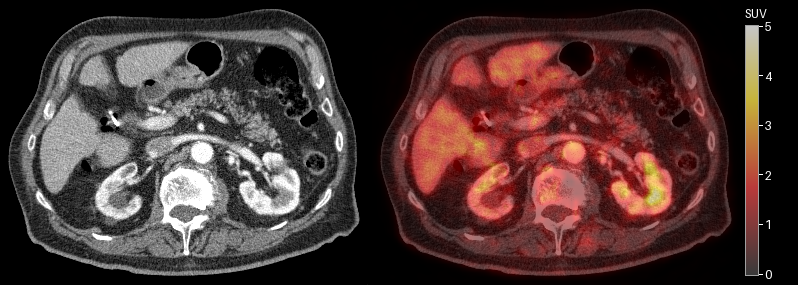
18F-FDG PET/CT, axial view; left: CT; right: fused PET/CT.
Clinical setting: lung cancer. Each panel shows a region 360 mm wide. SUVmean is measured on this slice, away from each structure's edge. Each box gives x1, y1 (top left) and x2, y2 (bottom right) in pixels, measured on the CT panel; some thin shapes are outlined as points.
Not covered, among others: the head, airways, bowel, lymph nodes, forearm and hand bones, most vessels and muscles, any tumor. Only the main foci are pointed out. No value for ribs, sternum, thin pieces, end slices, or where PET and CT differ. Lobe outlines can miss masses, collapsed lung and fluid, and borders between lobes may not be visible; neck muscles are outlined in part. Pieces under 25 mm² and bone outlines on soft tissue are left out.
The slice passes through the abdomen.
Left kidney x1=238 y1=153 x2=299 y2=215: SUVmean 2.8, above the liver. The right kidney is at x1=95 y1=163 x2=142 y2=219, SUVmean 2.1, similar to the liver. Liver, x1=40 y1=96 x2=130 y2=193 and x1=115 y1=42 x2=190 y2=87 and x1=80 y1=56 x2=110 y2=87, SUVmean 2.1. Pancreas, outline 223,88 234,91 237,104 246,111 259,113 263,120 267,120 276,131 279,142 271,145 267,141 247,138 243,133 244,125 224,112 223,105 207,104 191,110 188,115 174,113 174,106 191,94 203,89 220,93, SUVmean 1.1, below the liver. Stomach, x1=144 y1=40 x2=223 y2=93, SUVmean 0.9, below the liver. The aorta is at x1=191 y1=142 x2=213 y2=162, SUVmean 2.3, similar to the liver. Inferior vena cava, x1=144 y1=137 x2=174 y2=156, SUVmean 1.8, similar to the liver. Portal and splenic vein, x1=140 y1=116 x2=174 y2=130 and x1=209 y1=111 x2=228 y2=122, SUVmean 1.8, similar to the liver. Left deep back muscles, x1=194 y1=228 x2=263 y2=256, SUVmean 1.0. The right deep back muscles are at x1=120 y1=231 x2=180 y2=255, SUVmean 0.7. Left psoas at x1=217 y1=197 x2=223 y2=212. The right psoas is at x1=152 y1=199 x2=160 y2=216. Vertebra, x1=160 y1=169 x2=216 y2=255, SUVmean 1.6. Right ribs: x1=44 y1=102 x2=51 y2=118 and x1=27 y1=136 x2=34 y2=150 and x1=37 y1=193 x2=51 y2=208 and x1=94 y1=234 x2=111 y2=239. Left ribs at x1=321 y1=99 x2=331 y2=115 and x1=337 y1=133 x2=342 y2=150 and x1=315 y1=189 x2=330 y2=208 and x1=271 y1=222 x2=285 y2=229.
Increased uptake in or close to the left kidney lies at x1=278 y1=190 x2=286 y2=202; peak SUV 4.4 in this picture.